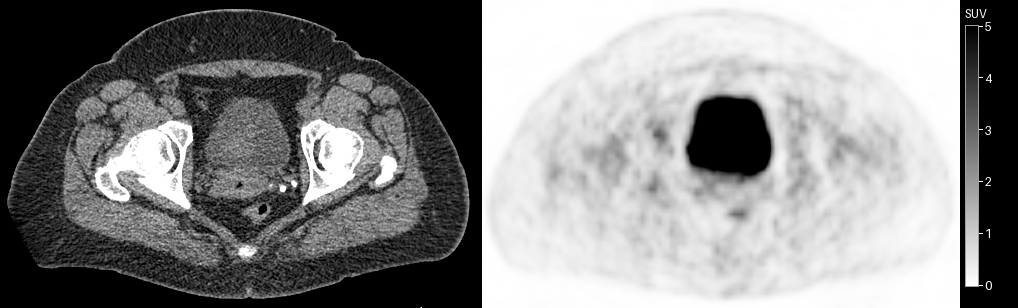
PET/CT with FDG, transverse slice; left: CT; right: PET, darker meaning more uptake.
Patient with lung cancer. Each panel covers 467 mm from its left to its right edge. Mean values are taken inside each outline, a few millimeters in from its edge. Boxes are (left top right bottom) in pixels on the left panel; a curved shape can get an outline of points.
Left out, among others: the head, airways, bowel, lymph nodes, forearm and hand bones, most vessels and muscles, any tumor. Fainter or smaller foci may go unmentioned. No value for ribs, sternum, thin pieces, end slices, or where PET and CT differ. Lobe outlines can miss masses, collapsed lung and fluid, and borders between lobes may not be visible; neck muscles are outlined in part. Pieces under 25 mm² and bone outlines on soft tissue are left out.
Pelvis.
Urinary bladder, (205 98 289 173), peak over SUV 5, where the scale ends. The left external iliac or femoral artery is at (309 93 319 102). Right external iliac or femoral artery at (161 96 172 106). The left external iliac or femoral vein is at (299 100 311 116). The right external iliac or femoral vein is at (170 100 184 115). Left gluteus maximus, (278 173 423 260), SUVmean about 0.6. Right gluteus maximus, (69 185 215 264), SUVmean about 0.7. Right gluteus medius, (76 148 94 177), SUVmean about 0.9. Left iliopsoas (313 87 360 121): SUVmean about 0.8. Right iliopsoas (123 93 165 121): SUVmean about 0.7. The left hip bone around the acetabulum is at (300 119 352 204), SUVmean about 1.4. Right hip bone around the acetabulum, (139 121 192 208), SUVmean about 1.7. Coccyx or lowest sacrum: (238 245 254 257). Left femur, (319 127 366 175) and (375 155 396 185), SUVmean about 1.0. Right femur, (95 129 174 200), SUVmean about 1.1.